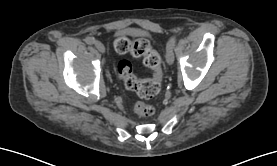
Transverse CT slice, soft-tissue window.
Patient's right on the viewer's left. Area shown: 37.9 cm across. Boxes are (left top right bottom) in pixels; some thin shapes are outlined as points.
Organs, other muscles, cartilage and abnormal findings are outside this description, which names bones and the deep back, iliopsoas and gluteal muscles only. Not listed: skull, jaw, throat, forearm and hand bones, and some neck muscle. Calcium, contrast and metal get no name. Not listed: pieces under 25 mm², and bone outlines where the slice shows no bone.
Pelvic level.
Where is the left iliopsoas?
At (176 23 216 53).
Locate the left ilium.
At (180 33 214 89).
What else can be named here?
Left gluteus maximus: outline 232,95 239,95 241,101 224,117 192,136 186,138 176,136 175,130 200,109 223,101
Left gluteus medius: (198 39 247 101)
Sacrum: (135 124 157 149) and (161 117 175 134) and (117 128 130 141)
Right ilium and acetabulum: (63 51 100 99)
Right gluteus maximus: outline 32,97 99,119 114,132 115,144 106,144 39,113 32,105
Right iliopsoas: (58 37 93 68)
Right gluteus medius: (23 58 61 102)
Right gluteus minimus: outline 49,60 53,62 63,81 76,92 76,95 62,91 49,76
Left gluteus minimus: (204 37 227 84)